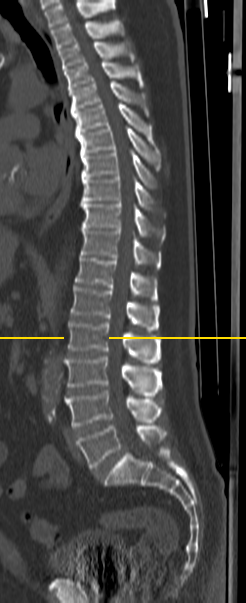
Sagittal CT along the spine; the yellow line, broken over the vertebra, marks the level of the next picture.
The slice is at L2.
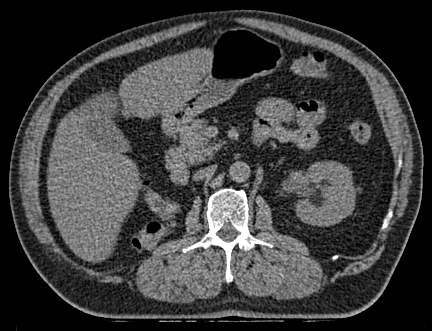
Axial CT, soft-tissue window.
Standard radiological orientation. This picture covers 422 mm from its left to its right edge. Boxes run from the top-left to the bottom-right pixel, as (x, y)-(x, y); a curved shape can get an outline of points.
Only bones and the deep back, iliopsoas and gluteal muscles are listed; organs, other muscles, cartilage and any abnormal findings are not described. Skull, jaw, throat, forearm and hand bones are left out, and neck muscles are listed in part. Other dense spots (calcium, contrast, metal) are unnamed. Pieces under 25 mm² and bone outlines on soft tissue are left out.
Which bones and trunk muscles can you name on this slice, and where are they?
Anatomy:
- L2 vertebra: outline (221, 189) (243, 191) (248, 208) (246, 230) (255, 239) (269, 245) (259, 242) (252, 247) (242, 242) (233, 245) (229, 252) (229, 281) (223, 247) (198, 245) (184, 251) (209, 233) (207, 205) (210, 195)
- Left 11th rib: (383, 211)-(391, 227)
- Left deep back muscles: (235, 245)-(317, 296)
- Right deep back muscles: (140, 251)-(223, 299)
- Left psoas: (255, 197)-(271, 231)
- Right psoas: (186, 203)-(199, 233)